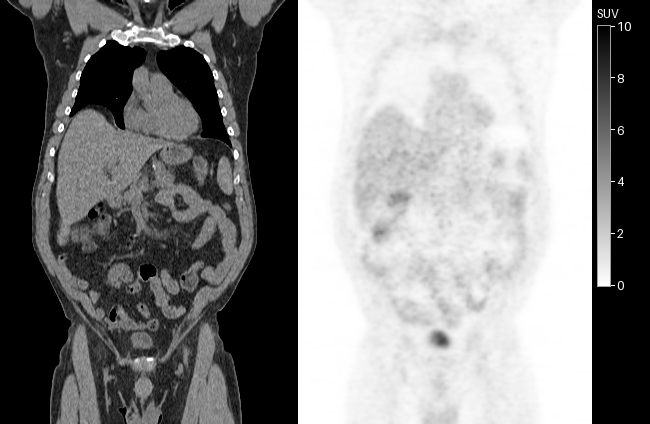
[18F]FDG PET/CT, coronal view; left: CT; right: PET, darker meaning more uptake.
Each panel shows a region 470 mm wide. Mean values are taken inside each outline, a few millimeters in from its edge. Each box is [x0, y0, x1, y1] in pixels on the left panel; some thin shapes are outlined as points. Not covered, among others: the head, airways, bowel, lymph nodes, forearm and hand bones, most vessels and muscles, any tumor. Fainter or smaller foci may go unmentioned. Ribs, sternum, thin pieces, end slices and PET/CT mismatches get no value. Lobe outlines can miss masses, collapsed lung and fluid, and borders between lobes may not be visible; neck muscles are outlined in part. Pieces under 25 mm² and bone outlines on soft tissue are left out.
The plane lies in the middle of the trunk.
The urinary bladder is at [131, 332, 151, 348], peak SUV 7.2 in this picture. The liver is at [56, 111, 172, 245], SUVmean 2.1. Left lower lobe at [220, 139, 230, 143]. Right lower lobe: [70, 113, 74, 115]. The right middle lobe is at [71, 88, 130, 128], SUVmean 0.5. Left upper lobe, [156, 47, 227, 138], SUVmean 0.4. Right upper lobe, [79, 41, 144, 91], SUVmean 0.4. Pancreas, [152, 161, 173, 187] and [124, 176, 148, 203], SUVmean 1.7. The spleen is at [217, 156, 231, 192], SUVmean 1.4. Stomach [160, 144, 192, 164] and [109, 197, 121, 205]: SUVmean 1.4; within 1 cm of its outline or inside it: peak SUV 4.6 in this picture. The myocardium is at [154, 96, 198, 140], SUVmean 1.3. Right atrium [121, 92, 144, 130]: SUVmean 1.4. Left ventricle [164, 103, 193, 134]: SUVmean 1.7. Right ventricle [140, 111, 158, 136]: SUVmean 1.6. Aorta, [132, 68, 151, 108], SUVmean 1.4. Left femoral artery: [184, 347, 187, 355]. Portal and splenic vein at [138, 188, 148, 194] and [107, 165, 111, 168]. Main pulmonary artery, [150, 73, 172, 98], SUVmean 1.7. Left pubic bone near the pubic tubercle: [147, 358, 151, 361]. Sternum: [129, 26, 167, 44]. The right ribs are at [112, 30, 128, 44] and [99, 39, 104, 46] and [84, 54, 89, 61] and [76, 71, 80, 80] and [72, 90, 76, 97] and [65, 107, 69, 113] and [58, 124, 62, 132] and [51, 148, 53, 155] and [48, 171, 52, 179]. Left ribs at [168, 34, 179, 46] and [185, 41, 193, 46] and [203, 54, 209, 61] and [213, 69, 217, 80] and [218, 90, 221, 97] and [221, 107, 225, 115] and [228, 128, 233, 134] and [234, 150, 237, 158] and [234, 174, 238, 183].
There is increased uptake at [93, 193, 103, 202] and [77, 231, 84, 235] (highest among them: peak SUV 4.8 in this picture).